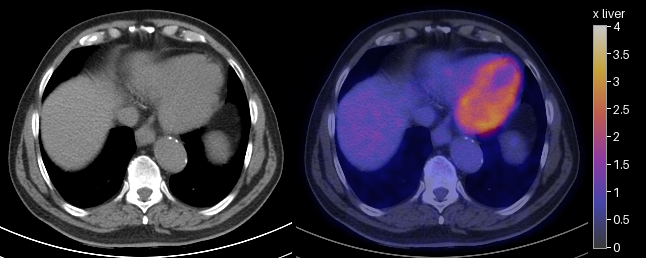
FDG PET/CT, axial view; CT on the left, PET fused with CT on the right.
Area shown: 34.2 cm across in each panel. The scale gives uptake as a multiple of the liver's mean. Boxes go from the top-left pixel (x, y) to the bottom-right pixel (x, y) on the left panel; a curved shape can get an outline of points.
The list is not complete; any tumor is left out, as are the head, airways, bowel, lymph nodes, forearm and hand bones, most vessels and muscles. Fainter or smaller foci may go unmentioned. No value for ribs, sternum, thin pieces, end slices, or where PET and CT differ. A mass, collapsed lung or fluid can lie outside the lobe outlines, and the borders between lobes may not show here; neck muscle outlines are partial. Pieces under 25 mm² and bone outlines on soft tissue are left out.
Lower chest and upper abdomen.
The liver is at (41, 76) to (118, 168) and (137, 56) to (142, 63), mean uptake on this slice 1.0 times the whole liver's mean. Left lower lobe outline (229, 95) (245, 98) (249, 110) (249, 132) (240, 173) (230, 192) (221, 200) (209, 206) (193, 206) (172, 191) (170, 178) (180, 174) (187, 166) (188, 153) (183, 140) (193, 140) (197, 138) (194, 137) (205, 135) (205, 154) (211, 162) (218, 165) (230, 160) (237, 151) (241, 143) (243, 121) (236, 103) (228, 100): mean uptake 0.4 times the liver's. The right lower lobe is at (41, 128) to (135, 207), mean uptake 0.4 times the liver's. Right middle lobe: outline (90, 46) (92, 47) (75, 72) (56, 83) (44, 95) (51, 76) (69, 53) (74, 49). Left upper lobe at (228, 69) to (245, 97). The spleen is at (209, 133) to (226, 156). The myocardium is at (159, 60) to (224, 132), mean uptake 2.4 times the liver's. Left ventricle (175, 67) to (217, 118): mean uptake 1.4 times the liver's. The right ventricle is at (132, 54) to (203, 102), mean uptake 1.1 times the liver's. The aorta is at (154, 138) to (186, 173), mean uptake 0.8 times the liver's. Inferior vena cava (117, 107) to (137, 125): mean uptake 0.8 times the liver's. Left deep back muscles (149, 205) to (192, 226): mean uptake 0.3 times the liver's. Right deep back muscles, (94, 205) to (139, 227), mean uptake 0.3 times the liver's. The vertebrae (parts of three levels) are at (127, 156) to (160, 198) and (127, 196) to (160, 211) and (143, 217) to (146, 223). Right ribs: (40, 70) to (51, 95) and (32, 114) to (38, 137) and (38, 159) to (51, 188) and (119, 183) to (127, 197) and (65, 204) to (87, 216). Left ribs at (230, 61) to (244, 81) and (249, 101) to (256, 124) and (244, 145) to (251, 167) and (161, 183) to (168, 195) and (200, 196) to (232, 214).